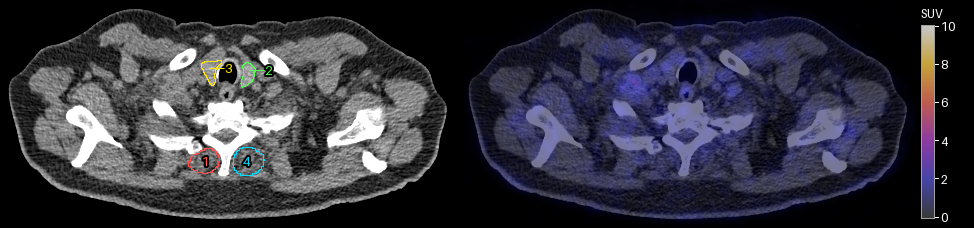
PET/CT with FDG, axial slice; CT on the left, PET fused with CT on the right.
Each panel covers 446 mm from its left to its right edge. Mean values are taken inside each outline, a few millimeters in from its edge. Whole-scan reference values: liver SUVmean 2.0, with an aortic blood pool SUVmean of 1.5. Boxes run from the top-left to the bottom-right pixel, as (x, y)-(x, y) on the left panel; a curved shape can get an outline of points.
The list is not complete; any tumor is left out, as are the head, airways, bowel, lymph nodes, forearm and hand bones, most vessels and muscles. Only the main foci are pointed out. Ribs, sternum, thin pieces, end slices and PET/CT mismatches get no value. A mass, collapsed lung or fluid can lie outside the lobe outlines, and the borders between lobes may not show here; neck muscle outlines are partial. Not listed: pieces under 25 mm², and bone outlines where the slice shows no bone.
Lower neck and top of the chest.
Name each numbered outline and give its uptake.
1: right deep back muscles, SUVmean 0.8
2: left thyroid lobe
3: right thyroid lobe, SUVmean 1.4, below the liver
4: left deep back muscles, SUVmean 0.8
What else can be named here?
Left clavicle: (259, 50)-(288, 75); SUVmean 0.6
Right clavicle: (169, 48)-(195, 70); SUVmean 0.8
Left humerus: (366, 105)-(385, 120)
Left scapula: (328, 109)-(383, 146) and (360, 148)-(386, 172); SUVmean 0.8
Right scapula: outline (77, 105) (87, 107) (119, 145) (98, 142) (80, 166) (73, 165) (72, 161) (80, 150) (85, 133) (66, 116); SUVmean 1.0
Vertebrae (parts of three levels): (210, 102)-(241, 110) and outline (219, 111) (238, 114) (248, 128) (261, 131) (259, 136) (233, 150) (226, 175) (219, 173) (222, 166) (219, 151) (202, 140) (202, 137) (209, 136) (227, 145) (239, 135) (232, 127) (222, 127) (215, 132) (208, 130) and (188, 141)-(201, 153); SUVmean 1.0
Right ribs: (154, 102)-(175, 116) and (196, 117)-(206, 122) and (150, 135)-(192, 148)
Left rib: (249, 115)-(291, 130)